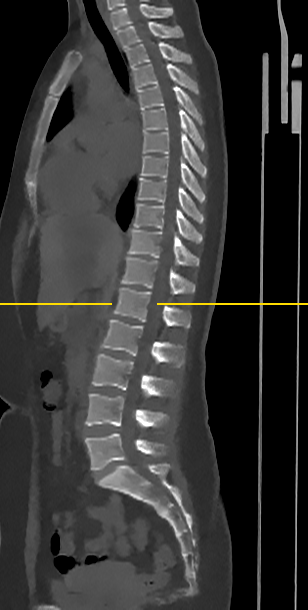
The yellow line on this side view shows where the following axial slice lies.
The line crosses the L1 vertebral body.
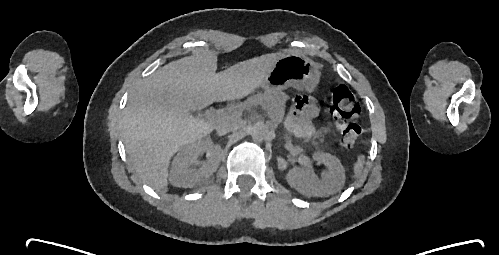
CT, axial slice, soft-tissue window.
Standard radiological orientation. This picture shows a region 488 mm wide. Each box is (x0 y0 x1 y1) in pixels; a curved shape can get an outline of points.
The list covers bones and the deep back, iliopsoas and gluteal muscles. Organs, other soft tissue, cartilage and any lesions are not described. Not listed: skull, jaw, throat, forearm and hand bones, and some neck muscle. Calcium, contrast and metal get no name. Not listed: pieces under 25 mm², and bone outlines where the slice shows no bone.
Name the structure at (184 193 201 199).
Right rib 12.
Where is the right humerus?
At (14 65 37 114).
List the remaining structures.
Left rib 12: (292 199 308 206)
Left rib 10: (371 141 376 158)
Left rib 11: (340 187 353 202)
Right rib 8: (143 59 159 75)
Right rib 9: (120 92 126 108)
L1: (224 143 278 197)
Left rib 8: (337 64 350 80)
Left paraspinal muscles: (249 195 311 228)
Right paraspinal muscles: (175 193 240 223)
Left humerus: (447 78 475 125)
Right rib 10: (118 141 125 160)
Right rib 11: (143 186 159 197)
Left rib 9: (366 96 373 111)